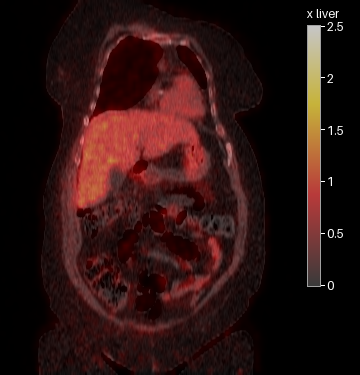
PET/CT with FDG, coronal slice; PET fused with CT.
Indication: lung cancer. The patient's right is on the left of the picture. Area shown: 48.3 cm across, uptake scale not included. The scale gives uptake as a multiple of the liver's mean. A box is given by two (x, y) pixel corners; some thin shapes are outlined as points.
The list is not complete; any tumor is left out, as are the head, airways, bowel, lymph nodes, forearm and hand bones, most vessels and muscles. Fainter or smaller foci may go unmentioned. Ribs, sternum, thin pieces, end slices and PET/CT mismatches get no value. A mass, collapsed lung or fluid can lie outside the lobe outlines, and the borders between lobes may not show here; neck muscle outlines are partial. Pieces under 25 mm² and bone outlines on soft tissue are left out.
The plane lies in the front part of the trunk.
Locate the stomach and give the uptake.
At (141, 144)-(209, 183); mean uptake 0.7 times the liver's.
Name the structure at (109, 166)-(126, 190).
Gallbladder, mean uptake 0.3 times the liver's.
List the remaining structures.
Sternum: (145, 34)-(170, 43)
Left ribs: (205, 72)-(208, 77) and (209, 87)-(211, 96) and (210, 106)-(215, 115) and (216, 125)-(223, 133) and (226, 144)-(231, 152)
Liver: (75, 109)-(198, 205); mean uptake on this slice 0.9 times the whole liver's mean
Right atrium: (150, 84)-(155, 93)
Right ventricle: (157, 75)-(202, 118); mean uptake 0.7 times the liver's
Right upper lobe: (103, 37)-(160, 80); mean uptake 0.2 times the liver's
Right middle lobe: (94, 78)-(151, 115); mean uptake 0.3 times the liver's
Aorta: (159, 66)-(163, 71)
Left upper lobe: (178, 47)-(205, 86)
Right ribs: (106, 50)-(109, 58) and (100, 69)-(102, 74) and (97, 84)-(99, 96) and (91, 103)-(94, 108) and (84, 116)-(88, 124) and (80, 137)-(83, 143) and (75, 153)-(79, 161)